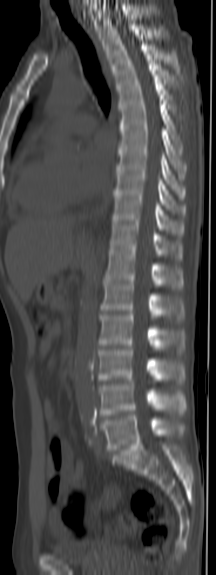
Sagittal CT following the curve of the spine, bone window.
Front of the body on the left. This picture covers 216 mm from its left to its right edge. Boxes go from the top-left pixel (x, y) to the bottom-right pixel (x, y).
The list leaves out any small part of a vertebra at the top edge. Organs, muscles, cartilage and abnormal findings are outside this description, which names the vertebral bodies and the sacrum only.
[{"structure": "T1", "location": "(94, 9) to (109, 25)"}, {"structure": "T2", "location": "(99, 28) to (119, 46)"}, {"structure": "T3", "location": "(107, 50) to (128, 64)"}, {"structure": "T4", "location": "(115, 68) to (136, 84)"}, {"structure": "T5", "location": "(117, 85) to (142, 104)"}, {"structure": "T6", "location": "(121, 105) to (146, 124)"}, {"structure": "T7", "location": "(121, 128) to (147, 149)"}, {"structure": "T8", "location": "(120, 150) to (146, 169)"}, {"structure": "T9", "location": "(116, 175) to (143, 194)"}, {"structure": "T10", "location": "(114, 199) to (141, 219)"}, {"structure": "T11", "location": "(112, 225) to (138, 249)"}, {"structure": "T12", "location": "(107, 255) to (135, 279)"}, {"structure": "L1", "location": "(103, 285) to (133, 309)"}, {"structure": "L2", "location": "(100, 315) to (133, 344)"}, {"structure": "L3", "location": "(100, 350) to (132, 379)"}, {"structure": "L4", "location": "(100, 385) to (134, 414)"}, {"structure": "L5", "location": "(104, 415) to (138, 449)"}, {"structure": "sacrum and coccyx", "location": "(113, 440) to (193, 559)"}]